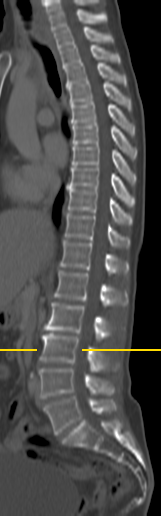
The yellow line on this side view shows where the following axial slice lies.
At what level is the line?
Level: L3.
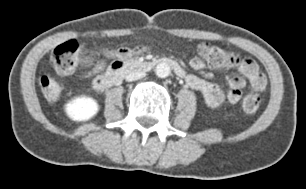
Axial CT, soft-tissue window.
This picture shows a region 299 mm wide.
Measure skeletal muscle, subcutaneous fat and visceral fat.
Visceral fat: 84 cm²
Skeletal muscle: 81 cm², mean density 44 HU
Subcutaneous fat: 100 cm²